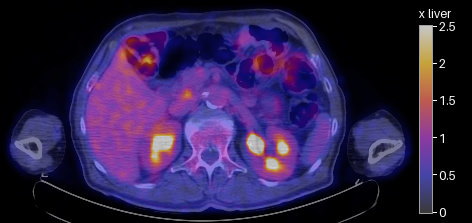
[18F]FDG PET/CT, transverse slice; fused image.
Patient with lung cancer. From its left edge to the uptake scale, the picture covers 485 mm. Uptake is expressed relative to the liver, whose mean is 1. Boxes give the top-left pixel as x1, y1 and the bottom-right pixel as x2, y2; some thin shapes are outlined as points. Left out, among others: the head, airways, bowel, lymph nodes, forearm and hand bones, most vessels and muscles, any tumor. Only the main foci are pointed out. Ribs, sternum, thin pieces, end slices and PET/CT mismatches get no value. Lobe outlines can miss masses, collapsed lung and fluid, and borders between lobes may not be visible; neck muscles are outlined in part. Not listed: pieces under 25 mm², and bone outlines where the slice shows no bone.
Abdomen.
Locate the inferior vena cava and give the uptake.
At x1=169 y1=97 x2=193 y2=116; mean uptake 1.0 times the liver's.
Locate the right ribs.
At x1=86 y1=79 x2=94 y2=90 and x1=80 y1=115 x2=84 y2=133 and x1=94 y1=162 x2=105 y2=172 and x1=135 y1=184 x2=153 y2=188.
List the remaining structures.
Aorta: x1=206 y1=86 x2=227 y2=107; mean uptake 0.8 times the liver's
Spleen: x1=301 y1=113 x2=330 y2=164; mean uptake 0.7 times the liver's
Right humerus: x1=15 y1=137 x2=41 y2=158; mean uptake 0.2 times the liver's
Left ribs: x1=311 y1=55 x2=319 y2=66 and x1=324 y1=79 x2=331 y2=92 and x1=332 y1=120 x2=336 y2=134 and x1=309 y1=160 x2=320 y2=172 and x1=259 y1=179 x2=276 y2=185
Vertebra: x1=171 y1=119 x2=245 y2=176; mean uptake 0.9 times the liver's
Left deep back muscles: x1=216 y1=174 x2=268 y2=201; mean uptake 0.5 times the liver's
Liver: x1=86 y1=48 x2=166 y2=180; mean uptake on this slice 1.0 times the whole liver's mean
Left kidney: x1=241 y1=126 x2=298 y2=178; mean uptake 1.6 times the liver's
Left humerus: x1=368 y1=138 x2=401 y2=162; mean uptake 0.2 times the liver's
Right kidney: x1=140 y1=122 x2=180 y2=169; mean uptake 2.4 times the liver's
Right deep back muscles: x1=153 y1=175 x2=204 y2=199; mean uptake 0.4 times the liver's
Pancreas: x1=178 y1=67 x2=204 y2=92; mean uptake 0.8 times the liver's
On PET there is increased uptake at x1=247 y1=134 x2=263 y2=154, x1=266 y1=158 x2=279 y2=169 and x1=277 y1=141 x2=288 y2=154, in or next to the left kidney (brightest of these: peak above 2.5 times the liver's mean, the top of the scale). On PET there is increased uptake at x1=151 y1=135 x2=173 y2=160, in or next to the right kidney (peak above 2.5 times the liver's mean, the top of the scale).